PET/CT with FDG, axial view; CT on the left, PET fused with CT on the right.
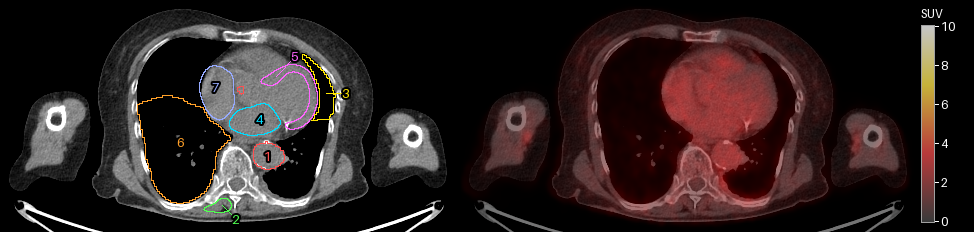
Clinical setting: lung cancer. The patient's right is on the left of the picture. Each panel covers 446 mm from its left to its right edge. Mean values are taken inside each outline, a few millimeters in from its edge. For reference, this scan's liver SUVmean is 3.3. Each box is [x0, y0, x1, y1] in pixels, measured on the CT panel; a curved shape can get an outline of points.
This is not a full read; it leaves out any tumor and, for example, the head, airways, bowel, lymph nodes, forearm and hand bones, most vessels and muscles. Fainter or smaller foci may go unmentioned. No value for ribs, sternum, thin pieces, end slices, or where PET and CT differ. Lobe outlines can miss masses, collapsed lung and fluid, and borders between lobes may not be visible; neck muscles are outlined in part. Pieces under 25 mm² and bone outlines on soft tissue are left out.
Thoracic level.
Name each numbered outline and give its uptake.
1: aorta, mean SUV 2.8, below the liver
2: right paraspinal muscles, mean SUV 1.2
3: upper lobe of the left lung
4: left atrium, mean SUV 2.7, below the liver
5: heart muscle, mean SUV 1.7, below the liver
6: lower lobe of the right lung, mean SUV 0.8, well below the liver
7: right atrium, mean SUV 2.7, below the liver
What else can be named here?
Lower lobe of the left lung: [264, 120, 327, 197]; mean SUV 1.0, well below the liver
Middle lobe of the right lung: [137, 38, 229, 106]; mean SUV 0.5, well below the liver
Left ventricle: [254, 72, 308, 122]; mean SUV 2.5, below the liver
Right ventricle: [231, 48, 287, 78]; mean SUV 2.2, below the liver
Left paraspinal muscles: [239, 198, 271, 213]; mean SUV 1.2
Left humerus: [403, 125, 422, 146]; mean SUV 0.5
Right humerus: [46, 106, 65, 130]; mean SUV 0.6
Sternum: [223, 31, 256, 41]
Vertebrae (parts of two levels): [209, 147, 262, 202] and [230, 195, 240, 203]; mean SUV 1.8
Right ribs: [143, 41, 164, 62] and [132, 82, 136, 94] and [132, 102, 136, 114] and [135, 124, 141, 138] and [141, 152, 149, 174] and outline 216,176 219,180 217,186 200,205 186,209 172,209 162,203 188,204 199,198 203,200 212,189
Left ribs: [324, 68, 335, 83] and [337, 92, 342, 101] and [335, 102, 339, 112] and [328, 120, 333, 133] and [315, 153, 322, 176] and [270, 198, 307, 206]